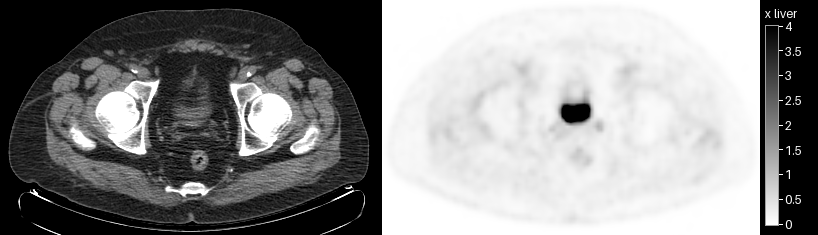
PET/CT with FDG, transverse slice; left: CT; right: PET, darker meaning more uptake.
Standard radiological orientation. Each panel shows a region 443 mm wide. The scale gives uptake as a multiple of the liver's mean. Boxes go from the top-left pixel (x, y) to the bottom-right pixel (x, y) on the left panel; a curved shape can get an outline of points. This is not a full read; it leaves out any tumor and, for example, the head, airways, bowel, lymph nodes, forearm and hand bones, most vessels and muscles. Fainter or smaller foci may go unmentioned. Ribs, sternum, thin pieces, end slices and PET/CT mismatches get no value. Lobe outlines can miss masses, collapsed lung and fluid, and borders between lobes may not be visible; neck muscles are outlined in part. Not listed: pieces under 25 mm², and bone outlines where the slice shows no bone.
The slice passes through the pelvis.
Urinary bladder (178, 104) to (210, 117): peak above 4 times the liver's mean, the top of the scale. Left external iliac or femoral artery at (247, 66) to (256, 76). Right external iliac or femoral artery: (129, 64) to (137, 72). Left external iliac or femoral vein at (238, 68) to (247, 81). Right external iliac or femoral vein: (137, 68) to (148, 78). Left gluteus maximus, outline (330, 145) (336, 153) (334, 161) (308, 180) (242, 201) (219, 203) (214, 199) (220, 190) (245, 173) (301, 158), mean uptake 0.3 times the liver's. Right gluteus maximus outline (55, 143) (60, 143) (91, 161) (136, 170) (163, 191) (168, 196) (168, 202) (155, 204) (143, 201) (97, 186) (75, 175) (53, 158) (51, 150): mean uptake 0.3 times the liver's. Right gluteus medius (50, 104) to (72, 141): mean uptake 0.5 times the liver's. The right gluteus minimus is at (76, 120) to (80, 127). Left iliopsoas (257, 68) to (291, 90): mean uptake 0.3 times the liver's. Right iliopsoas, (94, 65) to (128, 86), mean uptake 0.4 times the liver's. The left hip bone around the acetabulum is at (232, 83) to (276, 155), mean uptake 0.3 times the liver's. Right ilium, acetabulum and superior pubic ramus, (109, 81) to (157, 154), mean uptake 0.4 times the liver's. Sacrum: (166, 183) to (208, 195). Left femur (248, 93) to (291, 136) and (292, 128) to (316, 152): mean uptake 0.1 times the liver's. Right femur (96, 91) to (138, 133) and (72, 129) to (92, 147): mean uptake 0.2 times the liver's.